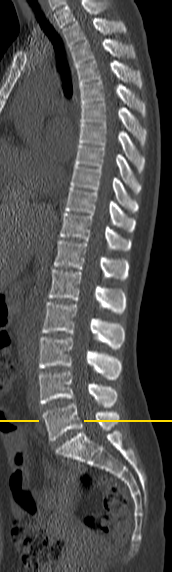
Sagittal CT along the spine; the yellow line, broken over the vertebra, marks the level of the next picture.
The line runs through the body of L5.
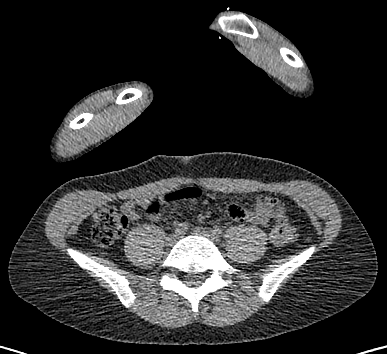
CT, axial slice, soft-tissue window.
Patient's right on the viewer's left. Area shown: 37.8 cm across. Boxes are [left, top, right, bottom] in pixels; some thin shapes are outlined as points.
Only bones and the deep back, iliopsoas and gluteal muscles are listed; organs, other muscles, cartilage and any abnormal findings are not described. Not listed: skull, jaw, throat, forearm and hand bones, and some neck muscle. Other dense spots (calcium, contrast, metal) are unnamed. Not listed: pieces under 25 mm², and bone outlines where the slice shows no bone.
| Structure | Location |
|---|---|
| L5 | [164, 236, 236, 272] and outline 214,275 219,276 224,285 205,292 196,303 196,311 193,311 189,298 164,286 171,279 176,279 182,287 198,289 |
| left iliac bone | outline 310,247 313,247 312,254 281,279 269,300 260,297 260,286 265,276 |
| right iliac bone | outline 68,249 124,276 133,302 129,306 120,302 113,287 95,272 80,266 |
| left paraspinal muscles | [202, 287, 256, 325] |
| right paraspinal muscles | [136, 284, 189, 325] |
| right gluteus medius | [96, 278, 107, 286] |
| left psoas muscle | [224, 226, 264, 260] |
| right psoas muscle | [124, 226, 166, 263] |
| right iliacus muscle | [97, 258, 118, 269] |